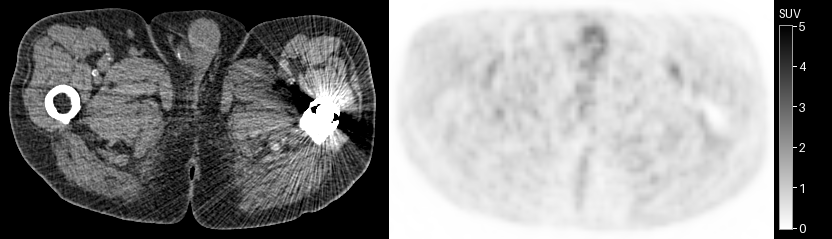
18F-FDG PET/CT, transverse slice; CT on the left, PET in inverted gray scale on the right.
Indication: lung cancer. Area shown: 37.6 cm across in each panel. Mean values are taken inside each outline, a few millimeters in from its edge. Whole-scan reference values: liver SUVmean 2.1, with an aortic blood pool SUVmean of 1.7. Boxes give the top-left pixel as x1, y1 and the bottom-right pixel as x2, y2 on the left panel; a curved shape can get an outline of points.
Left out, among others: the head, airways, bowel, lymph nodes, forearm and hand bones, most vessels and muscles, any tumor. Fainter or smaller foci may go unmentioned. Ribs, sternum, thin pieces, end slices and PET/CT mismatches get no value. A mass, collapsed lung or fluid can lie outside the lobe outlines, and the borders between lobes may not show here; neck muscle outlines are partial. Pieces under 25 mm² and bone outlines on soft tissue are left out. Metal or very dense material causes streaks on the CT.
Level of the upper thighs, below the pelvic bones.
[{"structure": "left gluteus maximus", "location": "x1=244 y1=152 x2=321 y2=208", "uptake": "SUVmean 0.7"}, {"structure": "right gluteus maximus", "location": "x1=56 y1=139 x2=133 y2=197", "uptake": "SUVmean 0.7"}, {"structure": "left femur", "location": "x1=298 y1=96 x2=339 y2=144", "uptake": "SUVmean 0.6"}, {"structure": "right femur", "location": "x1=45 y1=84 x2=79 y2=124", "uptake": "SUVmean 0.6"}]